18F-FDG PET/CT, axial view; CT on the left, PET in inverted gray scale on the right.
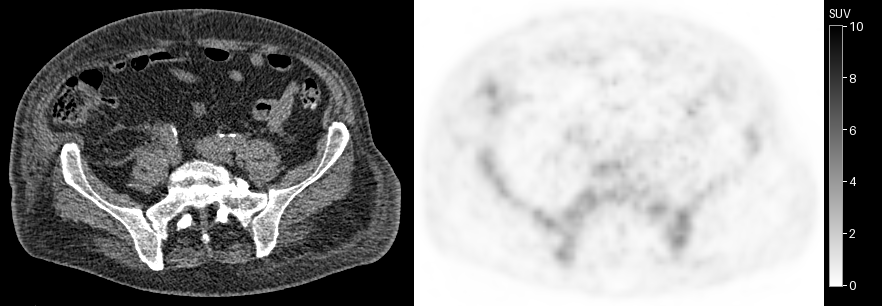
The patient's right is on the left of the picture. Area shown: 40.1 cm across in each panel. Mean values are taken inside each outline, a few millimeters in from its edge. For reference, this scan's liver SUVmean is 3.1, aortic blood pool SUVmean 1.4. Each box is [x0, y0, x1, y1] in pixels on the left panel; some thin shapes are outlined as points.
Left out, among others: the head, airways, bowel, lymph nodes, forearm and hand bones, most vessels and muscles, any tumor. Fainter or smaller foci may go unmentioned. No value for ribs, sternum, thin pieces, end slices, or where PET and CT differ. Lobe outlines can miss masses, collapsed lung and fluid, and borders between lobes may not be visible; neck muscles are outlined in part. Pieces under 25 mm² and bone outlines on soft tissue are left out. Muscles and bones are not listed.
Pelvis.
[{"structure": "left iliac artery", "location": "[219, 134, 246, 149]"}, {"structure": "right iliac artery", "location": "[159, 125, 176, 147]", "uptake": "SUVmean about 1.5, below the liver"}, {"structure": "left iliac vein", "location": "[197, 139, 232, 162]", "uptake": "SUVmean about 1.3, below the liver"}, {"structure": "right iliac vein", "location": "[167, 146, 181, 165]"}]